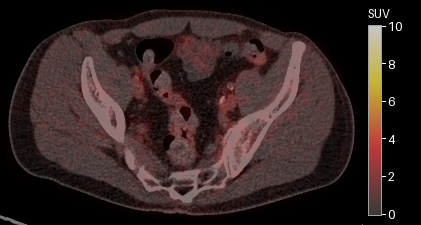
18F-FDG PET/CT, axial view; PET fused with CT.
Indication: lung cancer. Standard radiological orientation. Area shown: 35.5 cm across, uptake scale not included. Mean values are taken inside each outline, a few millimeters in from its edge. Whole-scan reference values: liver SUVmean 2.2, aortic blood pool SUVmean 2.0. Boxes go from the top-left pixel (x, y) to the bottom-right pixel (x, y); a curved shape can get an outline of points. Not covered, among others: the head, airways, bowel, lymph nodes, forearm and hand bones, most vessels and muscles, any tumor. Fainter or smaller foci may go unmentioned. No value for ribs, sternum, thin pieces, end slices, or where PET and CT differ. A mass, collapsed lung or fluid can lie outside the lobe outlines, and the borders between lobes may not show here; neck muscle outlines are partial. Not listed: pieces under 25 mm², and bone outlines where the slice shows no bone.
The slice passes through the pelvis.
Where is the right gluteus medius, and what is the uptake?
Outline (54, 47) (62, 55) (60, 91) (65, 105) (83, 131) (97, 136) (102, 143) (83, 134) (47, 125) (35, 114) (34, 93) (41, 62); SUVmean about 0.6.
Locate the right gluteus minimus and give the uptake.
Outline (71, 47) (79, 53) (77, 86) (97, 119) (97, 128) (72, 109) (64, 92) (64, 62); SUVmean about 0.6.
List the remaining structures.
Right iliac vein: (132, 81) to (143, 97)
Right ilium: (81, 57) to (125, 142) and (126, 151) to (134, 168); SUVmean about 0.9
Left iliopsoas: (234, 47) to (291, 112); SUVmean about 0.6
Left ilium: outline (295, 42) (304, 43) (297, 94) (269, 124) (249, 162) (232, 177) (228, 143) (236, 124) (263, 109) (281, 91) (290, 70); SUVmean about 1.1
Right gluteus maximus: outline (37, 121) (113, 159) (136, 176) (145, 194) (138, 197) (113, 183) (55, 162) (38, 145) (35, 137); SUVmean about 0.5
Sacrum: outline (227, 144) (229, 177) (224, 185) (201, 189) (189, 202) (173, 199) (168, 189) (149, 191) (138, 177) (141, 169) (158, 181) (165, 181) (175, 172) (197, 171) (197, 179) (204, 183) (215, 173) (212, 166) (221, 160); SUVmean about 0.7
Left gluteus minimus: outline (305, 53) (313, 58) (314, 64) (310, 94) (291, 117) (275, 123) (297, 94) (300, 59); SUVmean about 0.8
Left gluteus maximus: (226, 149) to (317, 195); SUVmean about 0.5
Left gluteus medius: outline (318, 66) (325, 70) (330, 82) (331, 112) (327, 128) (314, 140) (301, 141) (261, 155) (264, 142) (305, 105); SUVmean about 0.6
Left iliac vein: (223, 95) to (236, 109)
Left iliac artery: (228, 82) to (233, 89)
Right iliac artery: (132, 75) to (137, 81)
Right iliopsoas: (84, 37) to (133, 101); SUVmean about 0.6